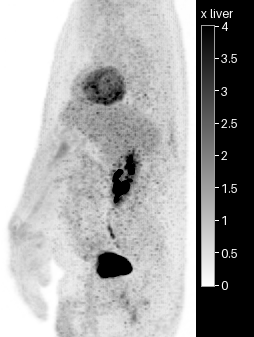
FDG PET maximum intensity projection (MIP), seen from the left side, shoulders to thighs, in inverted gray scale.
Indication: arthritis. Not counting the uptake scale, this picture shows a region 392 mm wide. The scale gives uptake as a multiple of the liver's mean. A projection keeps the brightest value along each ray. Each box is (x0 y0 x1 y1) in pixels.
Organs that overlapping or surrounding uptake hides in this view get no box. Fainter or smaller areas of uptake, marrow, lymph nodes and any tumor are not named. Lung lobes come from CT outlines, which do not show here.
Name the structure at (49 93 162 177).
Liver, projected value about 1.5 x the liver's mean.
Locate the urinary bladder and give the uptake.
At (91 247 133 281); peak above 4 times the liver's mean, the top of the scale.
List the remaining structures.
Heart: (67 61 134 114); peak above 4 times the liver's mean, the top of the scale
Kidney region: (106 143 144 210); peak above 4 times the liver's mean, the top of the scale
Further increased uptake at (107 224 115 239) (peak uptake 3.9 times the liver's mean) lies outside the named organs, though on this projection it may overlap them.